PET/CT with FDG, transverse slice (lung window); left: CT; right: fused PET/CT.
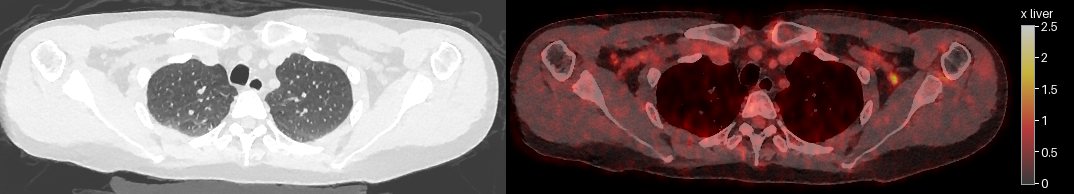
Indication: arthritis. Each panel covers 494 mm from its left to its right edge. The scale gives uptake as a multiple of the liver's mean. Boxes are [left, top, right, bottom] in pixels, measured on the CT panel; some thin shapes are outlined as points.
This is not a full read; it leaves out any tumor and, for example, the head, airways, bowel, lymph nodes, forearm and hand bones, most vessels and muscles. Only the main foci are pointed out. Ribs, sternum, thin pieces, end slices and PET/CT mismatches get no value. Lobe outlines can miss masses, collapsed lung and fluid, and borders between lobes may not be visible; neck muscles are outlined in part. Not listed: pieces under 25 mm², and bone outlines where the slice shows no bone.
Thoracic level.
Left lower lobe at [276, 124, 315, 143]. Left upper lobe, [267, 52, 354, 140], mean uptake 0.2 times the liver's. The right upper lobe is at [144, 58, 235, 137], mean uptake 0.3 times the liver's. Left deep back muscles, [251, 143, 277, 162], mean uptake 0.4 times the liver's. Right deep back muscles [214, 141, 242, 162]: mean uptake 0.5 times the liver's. Left clavicle, [262, 22, 306, 45], mean uptake 0.5 times the liver's. The right clavicle is at [176, 23, 229, 45], mean uptake 0.3 times the liver's. Left humerus [433, 42, 461, 79]: mean uptake 0.2 times the liver's. The right humerus is at [32, 40, 63, 80], mean uptake 0.2 times the liver's. Left scapula, outline 421,77 429,80 430,85 432,86 432,90 427,94 426,99 421,104 416,104 408,108 400,120 395,124 395,127 378,137 369,147 350,157 341,168 336,168 335,164 343,163 350,155 367,146 378,135 393,125 394,121 398,119 399,114 401,113 405,95 414,84 414,81, mean uptake 0.5 times the liver's. Right scapula, outline 72,72 77,72 85,81 95,108 115,131 160,159 147,156 142,148 107,127 91,108 73,100 63,90 64,78, mean uptake 0.5 times the liver's. Vertebrae (parts of two levels) [232, 92, 266, 119] and [216, 123, 243, 148] and [252, 124, 277, 151]: mean uptake 0.7 times the liver's. The right ribs are at [167, 53, 191, 62] and [137, 67, 150, 85] and [135, 101, 151, 126] and [186, 126, 221, 146]. Left ribs at [304, 47, 327, 60] and [348, 66, 359, 82] and [351, 99, 362, 123] and outline 269,123 292,141 325,148 307,154 289,151 278,144.